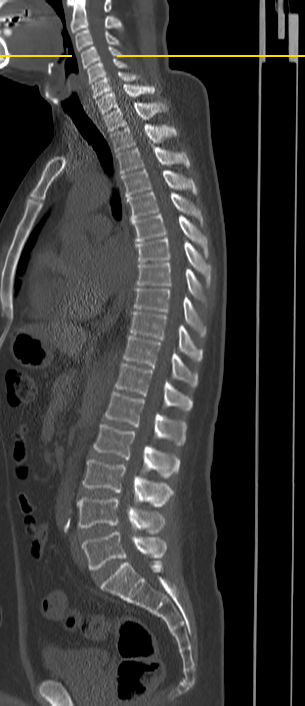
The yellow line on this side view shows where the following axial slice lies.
The line crosses the C4 vertebral body.
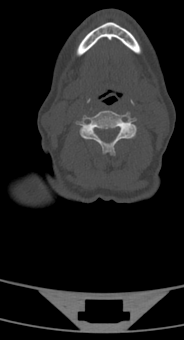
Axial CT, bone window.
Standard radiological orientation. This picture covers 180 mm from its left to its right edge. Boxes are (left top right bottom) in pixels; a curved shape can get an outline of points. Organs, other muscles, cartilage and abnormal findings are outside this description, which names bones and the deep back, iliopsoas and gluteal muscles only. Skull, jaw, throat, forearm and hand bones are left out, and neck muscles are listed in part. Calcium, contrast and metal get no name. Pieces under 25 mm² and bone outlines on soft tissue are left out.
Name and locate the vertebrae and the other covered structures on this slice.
[{"structure": "C4 vertebra", "location": "(76 110 135 155)"}]